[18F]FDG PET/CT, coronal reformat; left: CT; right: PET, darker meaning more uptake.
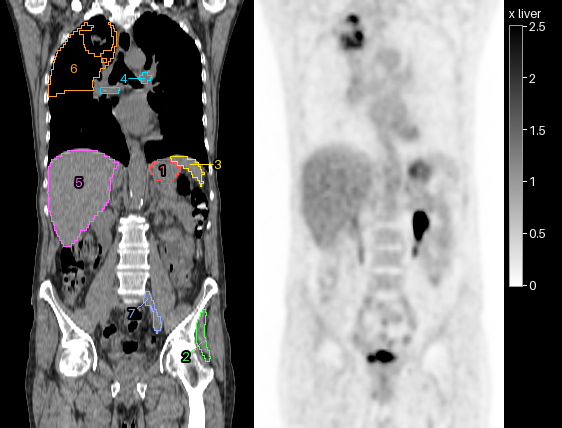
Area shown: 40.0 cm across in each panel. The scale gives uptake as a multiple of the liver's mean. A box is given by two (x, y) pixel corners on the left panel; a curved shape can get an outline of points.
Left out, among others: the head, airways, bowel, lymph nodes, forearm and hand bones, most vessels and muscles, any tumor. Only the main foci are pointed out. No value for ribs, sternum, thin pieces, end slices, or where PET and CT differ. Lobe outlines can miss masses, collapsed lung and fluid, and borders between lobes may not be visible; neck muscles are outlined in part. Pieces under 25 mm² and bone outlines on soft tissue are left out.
The plane lies in the middle of the trunk.
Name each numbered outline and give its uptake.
1: stomach with its contents, about 1.4 x liver
2: left gluteus minimus, about 0.3 x liver
3: spleen, about 0.6 x liver
4: pulmonary artery, about 0.8 x liver
5: liver, here 1.0 times the whole liver's mean
6: upper lobe of the right lung, about 0.3 x liver
7: left iliac vein, about 0.8 x liver
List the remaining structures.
Left adrenal: (150, 184)-(157, 199)
Bladder: (109, 353)-(144, 365); peak above the display maximum of 2.5 x liver
Lower lobe of the left lung: (144, 103)-(207, 168); about 0.3 x liver
Lower lobe of the right lung: (48, 100)-(129, 165); about 0.3 x liver
Middle lobe of the right lung: (48, 91)-(101, 111); about 0.3 x liver
Upper lobe of the left lung: (134, 12)-(201, 108); about 0.2 x liver
Pancreas: (158, 184)-(176, 199); about 0.8 x liver
Heart muscle: (151, 131)-(160, 140)
Left atrium: (117, 97)-(149, 130); about 0.8 x liver
Aorta: (128, 150)-(146, 208) and (128, 50)-(144, 68); about 0.9 x liver
Right iliac vein: (100, 287)-(117, 324); about 0.8 x liver
IVC: (111, 166)-(121, 186) and (114, 209)-(117, 215) and (114, 197)-(118, 202)
Left gluteus medius: (208, 294)-(221, 361); about 0.3 x liver
Right gluteus medius: (36, 309)-(47, 355); about 0.3 x liver
Right gluteus minimus: (46, 303)-(58, 355); about 0.4 x liver
Left iliopsoas muscle: outline (151, 237) (171, 287) (173, 308) (177, 309) (178, 306) (187, 306) (188, 303) (193, 303) (199, 291) (202, 291) (197, 308) (194, 308) (190, 315) (180, 321) (173, 330) (166, 330) (164, 327) (152, 296) (150, 283); about 0.3 x liver
Right iliopsoas muscle: outline (111, 247) (114, 247) (116, 253) (116, 268) (110, 293) (93, 327) (89, 333) (84, 333) (65, 315) (63, 309) (60, 308) (58, 300) (66, 309) (71, 309) (72, 312) (75, 312) (76, 309) (83, 309) (89, 293) (89, 287) (97, 272) (100, 271) and (63, 381)-(75, 399); about 0.3 x liver
Left iliac bone and acetabulum: outline (207, 278) (212, 278) (215, 281) (217, 290) (206, 300) (195, 322) (193, 331) (195, 349) (192, 352) (177, 349) (176, 352) (164, 359) (162, 371) (160, 371) (160, 356) (167, 337) (202, 302); about 0.4 x liver
Left ischiopubic ramus: (136, 381)-(146, 399)
Right iliac bone and acetabulum: outline (44, 281) (50, 281) (53, 299) (62, 309) (64, 315) (73, 322) (76, 328) (79, 328) (80, 331) (90, 337) (96, 353) (94, 371) (92, 368) (93, 362) (89, 361) (87, 355) (84, 355) (83, 352) (76, 352) (75, 349) (67, 349) (66, 346) (62, 346) (62, 328) (56, 318) (56, 312) (51, 303) (44, 299) (43, 296) (40, 296) (40, 287); about 0.5 x liver
Right pubis: (111, 381)-(119, 396)
Sacrum: (125, 300)-(135, 302)
Left clavicle: (164, 0)-(172, 5)
Right clavicle: (72, 0)-(80, 8)
Left femur: (166, 347)-(212, 427); about 0.2 x liver
Right femur: (59, 347)-(89, 377); about 0.3 x liver
Left humerus: (202, 0)-(225, 11); about 0.2 x liver
Right humerus: (26, 0)-(45, 15); about 0.3 x liver
Vertebrae (parts of six levels): (96, 0)-(143, 21) and (118, 19)-(132, 27) and (124, 216)-(145, 224) and (120, 225)-(147, 246) and (117, 247)-(149, 268) and (117, 269)-(148, 293); about 0.7 x liver
Right ribs: (84, 3)-(101, 18) and (61, 34)-(68, 43) and (51, 56)-(53, 61) and (45, 75)-(48, 83) and (44, 94)-(47, 102) and (46, 112)-(50, 124) and (46, 131)-(49, 143) and (44, 156)-(47, 168) and (43, 178)-(46, 186) and (44, 206)-(47, 215)
Left ribs: (150, 3)-(157, 8) and (136, 12)-(138, 18) and (180, 22)-(187, 33) and (195, 41)-(200, 49) and (201, 56)-(204, 65) and (202, 72)-(205, 80) and (202, 94)-(205, 102) and (202, 116)-(206, 127) and (205, 137)-(208, 149) and (208, 166)-(211, 174) and (210, 191)-(212, 199)
A focus of increased uptake lies in the right lung field, in or next to the upper lobe of the right lung, at (87, 16)-(109, 49); peak above the display maximum of 2.5 x liver.
There is increased uptake at (159, 212)-(174, 240) (peak above the display maximum of 2.5 x liver).